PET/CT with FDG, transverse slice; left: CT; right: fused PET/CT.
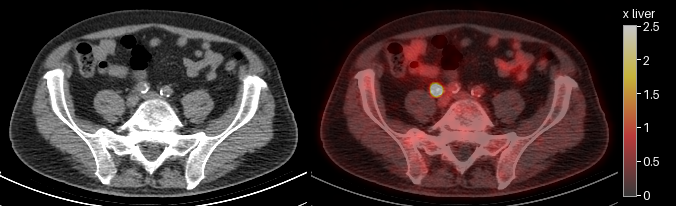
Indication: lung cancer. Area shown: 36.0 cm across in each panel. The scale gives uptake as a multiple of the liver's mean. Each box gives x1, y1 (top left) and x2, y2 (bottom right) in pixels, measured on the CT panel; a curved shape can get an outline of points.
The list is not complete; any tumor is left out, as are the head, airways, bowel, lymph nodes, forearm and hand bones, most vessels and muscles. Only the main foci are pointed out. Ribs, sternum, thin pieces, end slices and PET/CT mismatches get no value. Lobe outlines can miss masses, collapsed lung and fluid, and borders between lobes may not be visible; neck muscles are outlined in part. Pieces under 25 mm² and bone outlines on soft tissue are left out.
Pelvis.
Anatomy and uptake:
Left common iliac artery: x1=159 y1=86 x2=172 y2=96
Right common iliac artery: x1=135 y1=82 x2=148 y2=93
Left common iliac vein: x1=143 y1=92 x2=160 y2=98
Right common iliac vein: x1=126 y1=93 x2=138 y2=106
Left deep back muscles: x1=155 y1=165 x2=182 y2=187; mean uptake 0.3 times the liver's
Right deep back muscles: x1=114 y1=162 x2=144 y2=186; mean uptake 0.3 times the liver's
Left gluteus maximus: x1=212 y1=165 x2=234 y2=177
Right gluteus maximus: x1=74 y1=165 x2=90 y2=175
Left gluteus medius: outline 265,96 272,105 268,139 226,165 210,170 208,164 214,153 252,121; mean uptake 0.3 times the liver's
Right gluteus medius: outline 37,99 44,103 66,130 87,147 92,155 93,165 85,165 41,134 33,112; mean uptake 0.3 times the liver's
Left psoas: x1=181 y1=91 x2=211 y2=120; mean uptake 0.2 times the liver's
Left iliacus: outline 240,88 242,102 236,117 225,128 208,133 208,125 234,103; mean uptake 0.3 times the liver's
Right psoas: x1=95 y1=91 x2=124 y2=119; mean uptake 0.3 times the liver's
Right iliacus: x1=76 y1=120 x2=95 y2=130 and x1=66 y1=94 x2=72 y2=111
Left ilium: outline 249,76 257,77 265,84 259,91 253,115 215,146 204,164 203,177 194,187 188,188 185,174 190,154 198,146 201,134 215,137 234,121 243,102 245,80; mean uptake 0.4 times the liver's
Right ilium: outline 57,69 62,71 63,98 71,119 86,133 94,134 99,131 115,170 107,184 96,174 96,161 88,144 52,107 44,76; mean uptake 0.6 times the liver's
Sacrum: x1=100 y1=129 x2=200 y2=173; mean uptake 0.6 times the liver's
Vertebra: x1=122 y1=100 x2=180 y2=129; mean uptake 0.6 times the liver's
Further areas of uptake in the abdomen or pelvis: x1=119 y1=84 x2=131 y2=96; peak above 2.5 times the liver's mean, the top of the scale.